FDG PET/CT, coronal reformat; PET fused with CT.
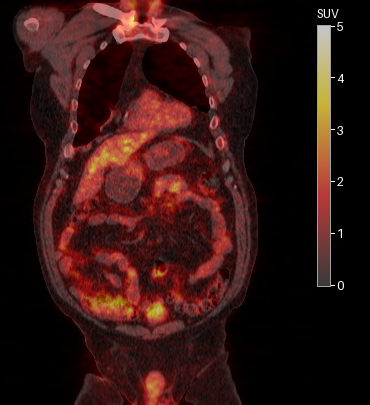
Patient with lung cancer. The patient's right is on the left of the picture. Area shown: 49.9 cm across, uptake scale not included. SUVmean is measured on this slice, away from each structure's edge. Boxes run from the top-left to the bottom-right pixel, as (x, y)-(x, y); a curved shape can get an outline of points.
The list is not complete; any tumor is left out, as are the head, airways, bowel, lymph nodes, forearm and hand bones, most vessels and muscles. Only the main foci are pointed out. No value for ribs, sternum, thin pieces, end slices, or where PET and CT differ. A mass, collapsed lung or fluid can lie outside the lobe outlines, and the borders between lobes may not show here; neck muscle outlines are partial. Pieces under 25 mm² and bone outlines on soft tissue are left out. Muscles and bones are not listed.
The plane lies in the front part of the trunk.
Outlined structures:
- Bladder: (148, 309)-(164, 323); SUV up to 4.1 here
- Liver: outline (124, 133) (147, 133) (154, 136) (144, 141) (138, 149) (126, 157) (126, 162) (120, 166) (115, 168) (105, 166) (101, 185) (95, 194) (73, 203) (72, 199) (80, 183) (80, 176) (91, 154) (102, 142) (110, 137) (123, 135); mean SUV 2.2
- Middle lobe of the right lung: (73, 99)-(115, 145); mean SUV 0.4
- Upper lobe of the left lung: (143, 43)-(209, 111); mean SUV 0.4
- Upper lobe of the right lung: (77, 43)-(129, 102); mean SUV 0.4
- Stomach with its contents: (105, 161)-(140, 201) and (144, 141)-(185, 170); mean SUV 1.1
- Heart muscle: (161, 101)-(192, 128); mean SUV 1.8
- Left ventricle: (174, 109)-(185, 123)
- Right ventricle: (124, 90)-(174, 132); mean SUV 1.5
Increased uptake in or close to the bladder lies at (157, 306)-(159, 310); SUV up to 4.1 here.